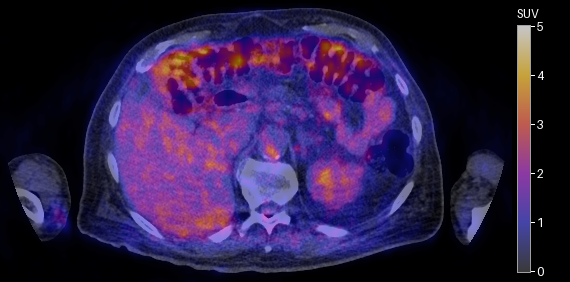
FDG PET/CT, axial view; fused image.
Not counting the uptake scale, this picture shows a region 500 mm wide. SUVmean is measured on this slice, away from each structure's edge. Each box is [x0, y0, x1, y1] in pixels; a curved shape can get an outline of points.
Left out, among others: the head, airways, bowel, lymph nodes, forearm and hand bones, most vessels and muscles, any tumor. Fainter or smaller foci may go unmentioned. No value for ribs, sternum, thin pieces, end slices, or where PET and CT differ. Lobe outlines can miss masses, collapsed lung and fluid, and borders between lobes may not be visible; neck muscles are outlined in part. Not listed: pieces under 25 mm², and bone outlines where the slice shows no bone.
The slice passes through the abdomen.
[{"structure": "left adrenal", "location": "[297, 130, 320, 155]"}, {"structure": "gallbladder", "location": "[135, 65, 170, 107]", "uptake": "mean SUV 1.8, similar to the liver"}, {"structure": "left kidney", "location": "[306, 161, 360, 206]", "uptake": "mean SUV 2.3, above the liver"}, {"structure": "liver", "location": "[115, 91, 254, 232]", "uptake": "mean SUV 2.0"}, {"structure": "pancreas", "location": "[266, 85, 302, 103] and [304, 108, 311, 117]", "uptake": "mean SUV 0.9, below the liver"}, {"structure": "stomach with its contents", "location": "[238, 79, 262, 97]", "uptake": "mean SUV 1.6, below the liver"}, {"structure": "aorta", "location": "[258, 128, 287, 158]", "uptake": "mean SUV 1.8, similar to the liver"}, {"structure": "IVC", "location": "[221, 128, 250, 154]", "uptake": "mean SUV 1.7, similar to the liver"}, {"structure": "portal or splenic vein", "location": "outline 246,108 256,110 256,114 238,117 230,123 221,124 213,129 206,127 208,122 214,119 228,113 239,115 and [288, 107, 305, 120]"}, {"structure": "left paraspinal muscles", "location": "[274, 227, 331, 254]", "uptake": "mean SUV 1.1"}, {"structure": "right paraspinal muscles", "location": "[212, 228, 263, 252]", "uptake": "mean SUV 1.0"}, {"structure": "left humerus", "location": "[467, 206, 487, 239]"}, {"structure": "right humerus", "location": "[16, 189, 43, 223]", "uptake": "mean SUV 0.5"}, {"structure": "vertebrae (parts of two levels)", "location": "[249, 161, 296, 186] and [238, 178, 296, 235]", "uptake": "mean SUV 1.0"}, {"structure": "right ribs", "location": "[137, 61, 150, 72] and [109, 102, 119, 127] and [109, 155, 117, 181] and [132, 213, 163, 238] and [211, 225, 231, 241]"}, {"structure": "left ribs", "location": "[395, 75, 407, 94] and [412, 118, 420, 143] and [388, 182, 411, 215] and [317, 225, 345, 235]"}]